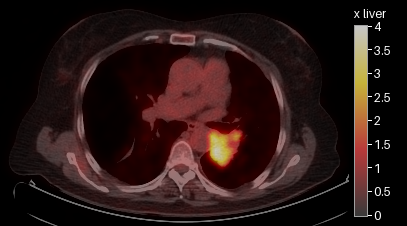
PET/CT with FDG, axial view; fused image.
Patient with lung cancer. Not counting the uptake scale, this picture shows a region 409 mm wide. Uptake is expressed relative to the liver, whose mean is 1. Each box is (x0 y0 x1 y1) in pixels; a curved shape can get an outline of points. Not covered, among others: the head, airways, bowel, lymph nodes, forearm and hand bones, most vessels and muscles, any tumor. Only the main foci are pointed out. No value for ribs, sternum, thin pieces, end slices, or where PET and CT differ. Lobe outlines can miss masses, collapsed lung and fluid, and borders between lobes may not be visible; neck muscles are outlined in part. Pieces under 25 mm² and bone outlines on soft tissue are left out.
Chest.
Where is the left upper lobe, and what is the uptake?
At (223 52 279 166); mean uptake 0.3 times the liver's.
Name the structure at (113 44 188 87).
Right upper lobe.
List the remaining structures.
Left scapula: (260 155 299 187)
Right middle lobe: outline 108,60 119,69 128,70 137,79 154,85 157,90 162,89 151,105 140,111 140,119 138,114 133,120 134,98 127,82 112,64 102,63
Right ribs: (81 62 95 91) and (78 114 83 138) and (86 153 100 174) and outline 168,162 169,169 155,187 140,191 123,190 124,187 139,186 152,181 164,171
Right scapula: (67 152 107 191)
Right deep back muscles: (155 181 176 197); mean uptake 0.3 times the liver's
Left lower lobe: (200 153 265 188); mean uptake 0.3 times the liver's
Sternum: (170 34 195 45)
Vertebrae (parts of two levels): (169 141 193 167) and (170 170 178 175) and (184 171 193 176) and (169 175 193 189); mean uptake 0.7 times the liver's
Pulmonary artery: outline 210,61 217,61 224,68 220,95 201,102 184,116 165,118 156,115 158,109 196,94 200,88 203,68; mean uptake 0.8 times the liver's
Aorta: (170 58 199 91) and (190 127 209 152); mean uptake 0.8 times the liver's
Right lower lobe: (107 121 185 184); mean uptake 0.4 times the liver's
Left ribs: (236 49 247 56) and (271 76 282 108) and (276 130 284 153) and outline 197,166 198,171 204,178 229,193 229,195 207,190 193,169 and (252 170 269 187)
Left deep back muscles: (184 182 208 199); mean uptake 0.4 times the liver's
Focal uptake in the left lung field, in or next to the left lower lobe, at (208 130 241 167): peak uptake 3.8 times the liver's mean.